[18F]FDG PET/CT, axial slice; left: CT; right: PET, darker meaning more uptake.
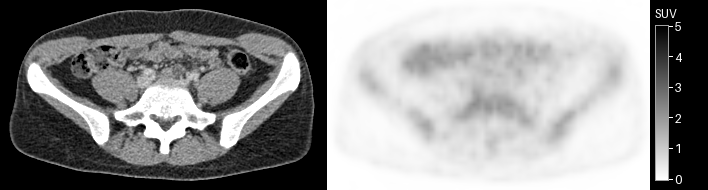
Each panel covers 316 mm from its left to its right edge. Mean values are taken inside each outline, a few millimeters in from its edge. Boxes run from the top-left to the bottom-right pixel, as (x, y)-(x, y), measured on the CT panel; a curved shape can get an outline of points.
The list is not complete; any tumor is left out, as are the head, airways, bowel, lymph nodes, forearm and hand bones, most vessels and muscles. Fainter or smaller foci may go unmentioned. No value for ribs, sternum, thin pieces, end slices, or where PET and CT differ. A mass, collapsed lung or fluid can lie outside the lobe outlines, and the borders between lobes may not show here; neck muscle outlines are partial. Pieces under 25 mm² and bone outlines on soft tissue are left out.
Level of the iliac crests.
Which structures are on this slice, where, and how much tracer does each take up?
[{"structure": "left iliac artery", "location": "(188, 71)-(199, 79)"}, {"structure": "right iliac artery", "location": "(142, 68)-(153, 75)"}, {"structure": "left iliac vein", "location": "(179, 79)-(189, 86)"}, {"structure": "right iliac vein", "location": "(137, 74)-(149, 87)"}, {"structure": "left deep back muscles", "location": "(171, 136)-(218, 164)", "uptake": "SUVmean about 0.6"}, {"structure": "right deep back muscles", "location": "(110, 131)-(158, 163)", "uptake": "SUVmean about 0.6"}, {"structure": "left gluteus medius", "location": "outline (282, 93) (287, 93) (283, 106) (261, 126) (244, 135) (242, 130) (248, 120)", "uptake": "SUVmean about 0.3"}, {"structure": "right gluteus medius", "location": "outline (45, 97) (52, 97) (76, 111) (86, 122) (87, 129) (77, 126) (72, 119) (54, 109)", "uptake": "SUVmean about 0.5"}, {"structure": "left psoas", "location": "(196, 70)-(236, 101)", "uptake": "SUVmean about 0.7"}, {"structure": "left iliacus", "location": "outline (274, 67) (278, 68) (275, 79) (264, 92) (241, 109) (230, 110) (249, 97) (265, 81)"}, {"structure": "right psoas", "location": "(93, 68)-(135, 102)", "uptake": "SUVmean about 0.7"}, {"structure": "right iliacus", "location": "(57, 83)-(96, 106)"}, {"structure": "left ilium", "location": "outline (288, 51) (295, 54) (300, 68) (295, 89) (285, 90) (268, 101) (244, 122) (232, 146) (222, 146) (220, 131) (225, 116) (244, 110) (270, 89) (281, 72)", "uptake": "SUVmean about 1.2"}, {"structure": "right ilium", "location": "outline (31, 62) (38, 63) (42, 73) (65, 96) (106, 116) (109, 135) (103, 144) (97, 143) (87, 120) (76, 110) (49, 93) (33, 90) (27, 76)", "uptake": "SUVmean about 1.2"}, {"structure": "sacrum", "location": "(114, 111)-(121, 118)"}, {"structure": "vertebra", "location": "(117, 87)-(213, 153)", "uptake": "SUVmean about 1.7"}]